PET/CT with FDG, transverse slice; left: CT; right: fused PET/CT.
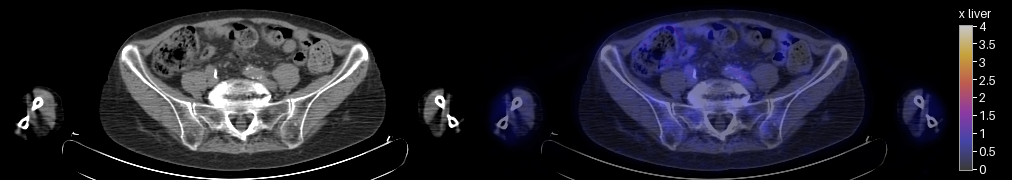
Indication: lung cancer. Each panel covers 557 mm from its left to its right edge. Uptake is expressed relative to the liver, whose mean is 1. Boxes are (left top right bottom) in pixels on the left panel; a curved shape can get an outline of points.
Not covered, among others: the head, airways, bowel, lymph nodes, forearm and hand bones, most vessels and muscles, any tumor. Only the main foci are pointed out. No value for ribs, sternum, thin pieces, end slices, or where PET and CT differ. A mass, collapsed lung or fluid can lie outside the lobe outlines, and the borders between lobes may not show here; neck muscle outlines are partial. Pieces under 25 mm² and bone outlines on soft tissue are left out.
Pelvic level.
On this slice:
Left iliac artery: (244 66 266 75)
Right iliac artery: (205 65 216 76)
Left iliac vein: (247 74 275 90)
Right iliac vein: (208 77 217 85)
Left deep back muscles: (247 134 280 152); mean uptake 0.3 times the liver's
Right deep back muscles: (202 133 237 152); mean uptake 0.4 times the liver's
Left gluteus medius: outline 360,67 364,68 360,83 314,130 307,130 306,122 315,103; mean uptake 0.3 times the liver's
Right gluteus medius: outline 123,69 130,72 165,104 176,119 176,131 153,117 135,99 122,77; mean uptake 0.4 times the liver's
Left psoas: (273 64 297 88); mean uptake 0.3 times the liver's
Left iliacus: outline 337,70 329,81 318,88 302,95 294,94 316,79
Right psoas: (182 72 205 95); mean uptake 0.4 times the liver's
Right iliacus: (154 79 186 99)
Left ilium: outline 357,44 364,47 367,58 349,75 311,102 301,129 302,140 289,147 281,126 291,110 291,100 318,90 336,77 346,64 351,49; mean uptake 0.4 times the liver's
Right ilium: outline 129,45 136,48 144,72 158,88 190,104 191,112 201,125 199,143 195,149 182,141 181,127 169,102 123,61 122,51; mean uptake 0.5 times the liver's
Sacrum: (192 97 290 140); mean uptake 0.5 times the liver's
Vertebra: (218 81 261 95)